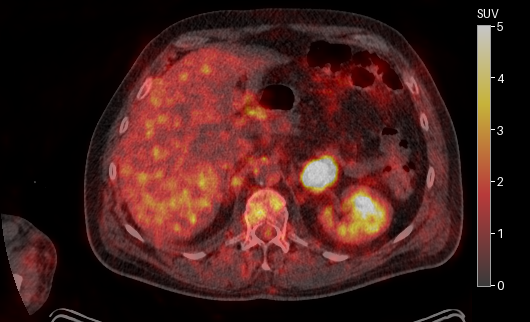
18F-FDG PET/CT, axial view; PET fused with CT.
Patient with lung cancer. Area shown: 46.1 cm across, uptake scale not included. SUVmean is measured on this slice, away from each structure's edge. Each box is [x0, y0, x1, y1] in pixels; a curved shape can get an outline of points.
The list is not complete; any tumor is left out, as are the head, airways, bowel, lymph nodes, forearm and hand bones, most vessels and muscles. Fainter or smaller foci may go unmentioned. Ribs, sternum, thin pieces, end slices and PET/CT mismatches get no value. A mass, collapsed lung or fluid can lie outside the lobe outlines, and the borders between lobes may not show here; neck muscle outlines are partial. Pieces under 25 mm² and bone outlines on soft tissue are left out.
Abdomen.
Anatomy and uptake:
- Right adrenal gland: [224, 165, 234, 194]
- Left kidney: [318, 185, 393, 243]; SUVmean about 3.2
- Liver: [118, 42, 282, 244]; SUVmean about 1.6
- Pancreas: [254, 113, 299, 134]; SUVmean about 0.9
- Stomach: [261, 84, 297, 114]; SUVmean about 0.3
- Aorta: [254, 160, 281, 185]; SUVmean about 1.2
- Inferior vena cava: [229, 152, 243, 164]
- Portal and splenic vein: [268, 127, 299, 134]
- Left deep back muscles: [272, 247, 348, 285]; SUVmean about 0.7
- Right deep back muscles: [178, 249, 259, 285]; SUVmean about 0.9
- Right psoas: [232, 212, 240, 231]
- Vertebra: [241, 189, 289, 251] and [262, 260, 269, 269]; SUVmean about 2.3
- Right ribs: [137, 78, 151, 98] and [120, 116, 128, 131] and [109, 162, 114, 178] and [124, 224, 142, 240] and [183, 253, 203, 258]
- Left ribs: [408, 78, 417, 92] and [420, 113, 427, 129] and [428, 167, 433, 186] and [394, 224, 413, 241] and [324, 252, 348, 260]
Increased uptake in or close to the left kidney lies at [353, 195, 381, 218]; peak over SUV 5, where the scale ends.
Further areas of uptake in the abdomen or pelvis: [302, 158, 335, 187]; peak over SUV 5, where the scale ends.